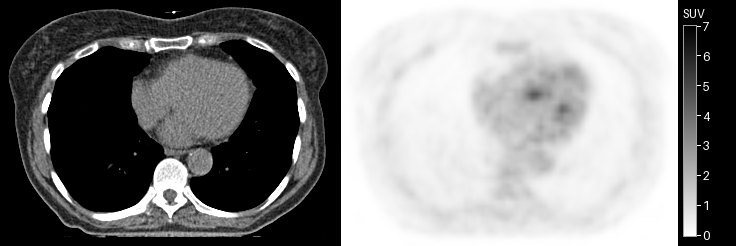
18F-FDG PET/CT, axial view; left: CT; right: PET, darker meaning more uptake.
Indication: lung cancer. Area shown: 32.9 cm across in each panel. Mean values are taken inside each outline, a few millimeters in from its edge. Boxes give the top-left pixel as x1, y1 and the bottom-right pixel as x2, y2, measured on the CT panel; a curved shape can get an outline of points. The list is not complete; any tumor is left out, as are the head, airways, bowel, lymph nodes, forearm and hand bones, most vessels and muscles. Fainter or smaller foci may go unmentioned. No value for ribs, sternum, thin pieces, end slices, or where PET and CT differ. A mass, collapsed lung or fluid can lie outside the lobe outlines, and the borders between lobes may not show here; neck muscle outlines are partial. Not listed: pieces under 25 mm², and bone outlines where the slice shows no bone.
The slice passes through the chest.
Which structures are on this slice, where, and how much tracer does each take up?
Left lower lobe, x1=191 y1=78 x2=298 y2=210, SUVmean about 0.4. Right lower lobe x1=48 y1=75 x2=164 y2=211: SUVmean about 0.4. Right middle lobe, x1=59 y1=48 x2=149 y2=79, SUVmean about 0.2. Left upper lobe, x1=222 y1=40 x2=290 y2=88, SUVmean about 0.2. Myocardium outline 220,63 233,63 246,71 250,97 241,119 229,133 210,136 208,131 222,125 236,107 240,91 237,78 227,71 220,74 206,91 179,95: SUVmean about 2.1. The left atrium is at x1=160 y1=112 x2=207 y2=145, SUVmean about 1.7. Right atrium x1=128 y1=77 x2=172 y2=128: SUVmean about 1.6. The left ventricle is at x1=177 y1=72 x2=239 y2=130, SUVmean about 2.4. Right ventricle, x1=157 y1=54 x2=219 y2=99, SUVmean about 1.5. Aorta, x1=188 y1=148 x2=212 y2=174, SUVmean about 1.8. The left deep back muscles are at x1=176 y1=209 x2=216 y2=225, SUVmean about 0.8. Right deep back muscles x1=134 y1=209 x2=166 y2=224: SUVmean about 1.1. Sternum at x1=151 y1=37 x2=189 y2=50. Vertebrae (parts of two levels): x1=153 y1=158 x2=187 y2=202 and x1=157 y1=203 x2=182 y2=216. Right ribs: x1=76 y1=44 x2=96 y2=57 and x1=51 y1=65 x2=62 y2=79 and x1=42 y1=94 x2=50 y2=113 and x1=45 y1=129 x2=50 y2=153 and x1=53 y1=172 x2=72 y2=202 and outline 151,187 154,195 142,211 115,219 100,219 94,216 113,214 135,206 146,196. Left ribs at x1=248 y1=38 x2=272 y2=51 and x1=287 y1=65 x2=298 y2=80 and x1=297 y1=100 x2=304 y2=122 and x1=293 y1=137 x2=299 y2=162 and x1=259 y1=178 x2=287 y2=210 and outline 186,187 203,204 237,215 221,216 197,209 185,195.